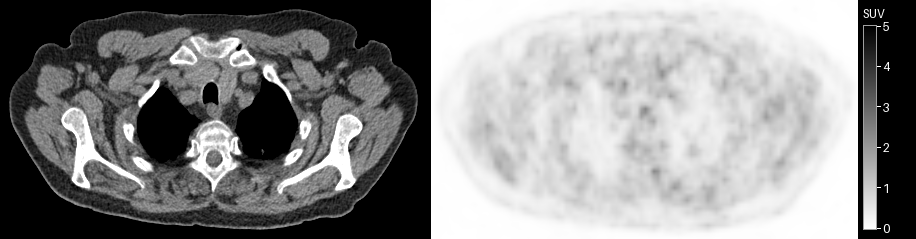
FDG PET/CT, transverse slice; left: CT; right: PET, darker meaning more uptake.
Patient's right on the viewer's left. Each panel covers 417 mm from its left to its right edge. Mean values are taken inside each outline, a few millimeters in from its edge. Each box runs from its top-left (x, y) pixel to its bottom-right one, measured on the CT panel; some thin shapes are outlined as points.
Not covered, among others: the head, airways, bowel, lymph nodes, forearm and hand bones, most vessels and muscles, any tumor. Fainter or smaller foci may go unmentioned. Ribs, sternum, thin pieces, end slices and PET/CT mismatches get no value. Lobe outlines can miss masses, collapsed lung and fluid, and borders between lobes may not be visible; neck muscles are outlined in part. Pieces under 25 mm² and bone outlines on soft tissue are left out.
Lower neck and top of the chest.
On this slice:
Upper lobe of the left lung: (236, 81) to (295, 159); mean SUV 0.5
Upper lobe of the right lung: (138, 89) to (197, 160); mean SUV 0.4
Left lobe of the thyroid: (213, 67) to (236, 103); mean SUV 1.2
Right lobe of the thyroid: (187, 67) to (212, 87); mean SUV 0.9
Left paraspinal muscles: (219, 172) to (252, 199); mean SUV 1.2
Right paraspinal muscles: (172, 170) to (209, 200); mean SUV 0.9
Left clavicle: (229, 49) to (254, 66); mean SUV 1.0
Right clavicle: (170, 45) to (196, 64); mean SUV 0.8
Left scapula: outline (345, 114) (355, 116) (361, 123) (360, 131) (347, 146) (353, 183) (336, 190) (340, 173) (334, 167) (327, 167) (300, 181) (286, 184) (329, 154) (337, 122); mean SUV 1.0
Right scapula: outline (70, 108) (77, 108) (84, 114) (98, 155) (139, 178) (143, 185) (98, 161) (89, 161) (84, 166) (88, 188) (73, 181) (77, 140) (62, 123) (64, 113); mean SUV 0.9
Sternum: (188, 36) to (241, 57)
Vertebrae (parts of two levels): (196, 121) to (231, 139) and (189, 141) to (238, 188); mean SUV 1.1
Right ribs: (139, 78) to (158, 106) and (123, 123) to (132, 142) and (188, 140) to (197, 155) and (132, 157) to (151, 169)
Left ribs: (263, 63) to (291, 102) and (299, 120) to (311, 137) and (231, 138) to (238, 153) and (284, 148) to (302, 165)